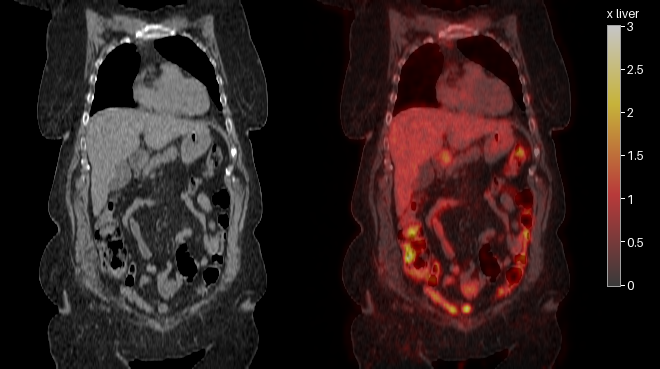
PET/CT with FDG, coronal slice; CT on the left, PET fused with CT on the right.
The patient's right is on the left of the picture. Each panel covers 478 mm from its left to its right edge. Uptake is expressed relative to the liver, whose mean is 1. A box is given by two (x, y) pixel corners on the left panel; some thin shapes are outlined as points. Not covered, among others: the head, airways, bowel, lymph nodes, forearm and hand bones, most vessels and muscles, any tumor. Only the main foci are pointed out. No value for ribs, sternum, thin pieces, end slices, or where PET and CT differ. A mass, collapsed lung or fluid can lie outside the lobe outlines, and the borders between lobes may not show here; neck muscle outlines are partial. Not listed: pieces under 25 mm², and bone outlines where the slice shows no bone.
The plane lies in the front part of the trunk.
Outlined structures:
Gallbladder: (109, 159)-(129, 190); mean uptake 0.5 times the liver's
Liver: outline (112, 106) (116, 106) (117, 109) (138, 109) (139, 113) (155, 113) (156, 116) (175, 116) (176, 119) (188, 119) (189, 122) (201, 122) (201, 127) (195, 127) (194, 130) (189, 130) (188, 133) (180, 133) (179, 137) (172, 137) (168, 143) (165, 143) (164, 146) (159, 146) (158, 149) (154, 149) (153, 146) (147, 146) (145, 131) (141, 130) (138, 134) (139, 146) (126, 156) (124, 162) (119, 162) (115, 166) (113, 177) (108, 184) (109, 190) (105, 205) (102, 206) (99, 215) (93, 215) (92, 191) (90, 190) (92, 187) (92, 181) (90, 180) (92, 166) (86, 149) (86, 131) (88, 130) (89, 119) (95, 113) (98, 113) (99, 109) (111, 109); mean uptake on this slice 0.9 times the whole liver's mean
Right middle lobe: (91, 72)-(135, 112); mean uptake 0.2 times the liver's
Left upper lobe: outline (163, 38) (189, 38) (194, 46) (198, 47) (209, 59) (209, 65) (212, 66) (213, 74) (218, 84) (217, 90) (221, 108) (213, 99) (207, 84) (203, 80) (200, 80) (187, 68) (183, 68) (182, 65) (172, 62) (171, 58) (163, 55) (158, 47) (155, 46) (155, 41) (162, 41); mean uptake 0.2 times the liver's
Right upper lobe: (99, 44)-(138, 74); mean uptake 0.3 times the liver's
Pancreas: outline (166, 147) (176, 147) (174, 158) (163, 158) (159, 165) (156, 165) (155, 168) (148, 172) (146, 177) (143, 177) (143, 172) (145, 166) (148, 165) (149, 159) (152, 156) (156, 156) (157, 153) (162, 153)
Stomach: (180, 125)-(211, 162); mean uptake 0.8 times the liver's
Myocardium: (172, 78)-(209, 115); mean uptake 0.4 times the liver's
Right atrium: (131, 75)-(147, 105); mean uptake 0.6 times the liver's
Left ventricle: (182, 84)-(206, 112); mean uptake 0.5 times the liver's
Right ventricle: (147, 66)-(184, 115); mean uptake 0.6 times the liver's
Sternum: (139, 25)-(170, 40)
Right ribs: (95, 59)-(101, 68) and (91, 75)-(96, 80) and (87, 94)-(93, 102) and (83, 113)-(88, 124) and (81, 138)-(85, 146)
Left ribs: (210, 59)-(215, 68) and (217, 78)-(221, 83) and (220, 94)-(225, 105) and (226, 119)-(231, 130)
There is increased uptake outside the named organs at (103, 253)-(110, 262) and (103, 247)-(105, 249) (brightest of these: peak uptake 2.6 times the liver's mean). Uptake is also increased at (161, 306)-(165, 312) and (149, 310)-(151, 312) (brightest of these: peak uptake 2.5 times the liver's mean).